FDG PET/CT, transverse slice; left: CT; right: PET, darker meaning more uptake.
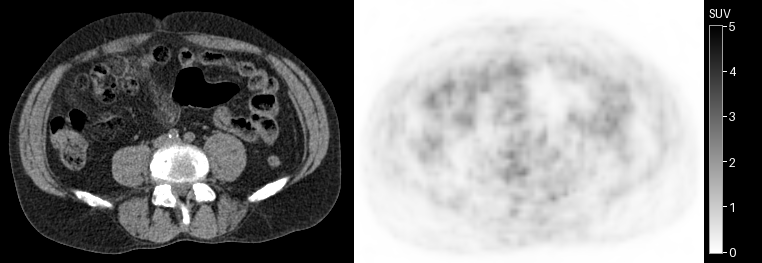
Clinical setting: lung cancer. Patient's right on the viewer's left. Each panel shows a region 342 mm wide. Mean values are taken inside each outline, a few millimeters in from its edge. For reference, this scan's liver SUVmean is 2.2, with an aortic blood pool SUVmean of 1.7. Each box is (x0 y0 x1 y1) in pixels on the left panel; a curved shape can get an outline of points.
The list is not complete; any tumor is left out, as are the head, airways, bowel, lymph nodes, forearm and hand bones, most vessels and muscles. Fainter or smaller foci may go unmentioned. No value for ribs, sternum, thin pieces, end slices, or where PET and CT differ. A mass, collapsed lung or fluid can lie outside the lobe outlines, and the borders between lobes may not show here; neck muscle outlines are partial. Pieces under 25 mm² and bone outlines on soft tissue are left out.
Level of the iliac crests.
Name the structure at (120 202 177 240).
Right deep back muscles, SUVmean about 0.6.
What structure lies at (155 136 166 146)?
Right common iliac vein.
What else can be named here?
Left common iliac vein: (172 139 179 143)
Vertebrae (parts of two levels): (150 147 208 176) and (194 184 214 200) and (152 185 169 204) and (158 191 174 206) and (195 193 208 201) and (183 207 188 223)
Left ilium: (249 177 288 201)
Left psoas: (206 133 243 178); SUVmean about 0.7
Right ilium: (73 190 111 207)
Left deep back muscles: (192 201 243 237); SUVmean about 0.6
Left common iliac artery: (184 131 194 141)
Right common iliac artery: (167 128 179 138)
Right psoas: (114 145 149 184); SUVmean about 0.8